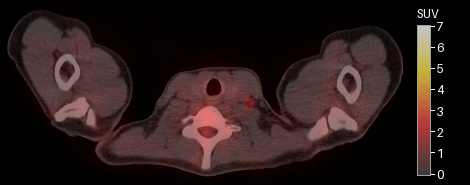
18F-FDG PET/CT, axial slice; PET fused with CT.
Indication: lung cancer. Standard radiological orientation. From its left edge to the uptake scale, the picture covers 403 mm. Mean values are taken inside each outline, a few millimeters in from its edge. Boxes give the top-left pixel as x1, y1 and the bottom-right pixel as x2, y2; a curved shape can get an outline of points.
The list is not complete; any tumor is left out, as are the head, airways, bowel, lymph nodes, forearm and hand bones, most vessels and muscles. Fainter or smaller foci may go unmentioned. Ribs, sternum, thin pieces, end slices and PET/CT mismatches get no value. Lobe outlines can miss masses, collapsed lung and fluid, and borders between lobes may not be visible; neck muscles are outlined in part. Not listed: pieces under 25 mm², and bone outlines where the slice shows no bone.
Lower neck.
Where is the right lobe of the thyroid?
At x1=195 y1=85 x2=201 y2=97.
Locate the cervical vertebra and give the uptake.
Outline 206,107 216,110 226,125 237,125 241,129 217,141 208,155 208,167 203,167 205,150 202,145 196,138 183,135 183,129 194,121 189,118 183,123 182,119 194,116; mean SUV 1.8.
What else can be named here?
Right paraspinal muscles (part): x1=171 y1=137 x2=200 y2=158; mean SUV 0.6
Left scapula: x1=329 y1=108 x2=356 y2=130; mean SUV 0.7
Left clavicle: x1=307 y1=118 x2=327 y2=139
Right clavicle: x1=87 y1=110 x2=95 y2=125
Left paraspinal muscles (part): x1=214 y1=140 x2=240 y2=161; mean SUV 0.8
Right humerus: x1=55 y1=54 x2=79 y2=91; mean SUV 0.5
Right scapula: x1=56 y1=97 x2=87 y2=120; mean SUV 0.9
Left humerus: x1=337 y1=65 x2=360 y2=104; mean SUV 0.6